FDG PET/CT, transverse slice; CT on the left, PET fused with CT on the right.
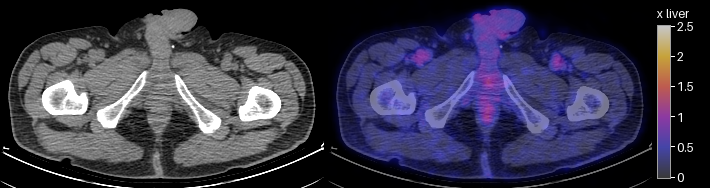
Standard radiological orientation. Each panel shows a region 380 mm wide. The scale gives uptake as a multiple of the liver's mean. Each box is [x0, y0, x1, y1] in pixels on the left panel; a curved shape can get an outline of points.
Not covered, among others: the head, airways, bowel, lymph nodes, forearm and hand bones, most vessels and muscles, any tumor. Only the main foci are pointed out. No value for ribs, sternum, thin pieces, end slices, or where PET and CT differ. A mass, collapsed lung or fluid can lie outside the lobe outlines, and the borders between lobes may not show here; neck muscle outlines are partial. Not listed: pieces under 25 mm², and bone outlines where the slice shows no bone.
The slice passes through the pelvis.
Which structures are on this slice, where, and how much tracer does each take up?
| Structure | Location | Uptake |
|---|---|---|
| left gluteus maximus | [176, 130, 277, 165] | about 0.3 x liver |
| right gluteus maximus | [36, 126, 140, 160] | about 0.3 x liver |
| left iliopsoas muscle | [242, 79, 249, 87] | - |
| right iliopsoas muscle | [72, 75, 78, 82] | - |
| left ischiopubic ramus and ischium | outline 175,75 194,99 219,119 218,127 212,132 205,133 201,129 198,119 176,87 | about 0.3 x liver |
| right ischiopubic ramus and ischium | outline 143,72 146,73 143,85 125,105 115,125 104,127 97,112 120,99 | about 0.3 x liver |
| left femur | [240, 86, 280, 120] | about 0.3 x liver |
| right femur | [42, 80, 87, 115] | about 0.4 x liver |